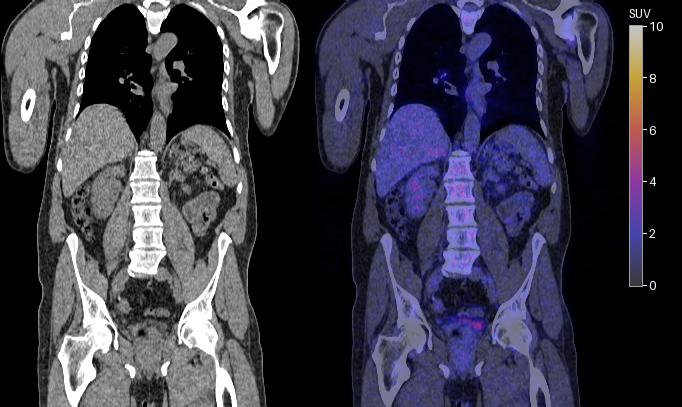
18F-FDG PET/CT, coronal slice; CT on the left, PET fused with CT on the right.
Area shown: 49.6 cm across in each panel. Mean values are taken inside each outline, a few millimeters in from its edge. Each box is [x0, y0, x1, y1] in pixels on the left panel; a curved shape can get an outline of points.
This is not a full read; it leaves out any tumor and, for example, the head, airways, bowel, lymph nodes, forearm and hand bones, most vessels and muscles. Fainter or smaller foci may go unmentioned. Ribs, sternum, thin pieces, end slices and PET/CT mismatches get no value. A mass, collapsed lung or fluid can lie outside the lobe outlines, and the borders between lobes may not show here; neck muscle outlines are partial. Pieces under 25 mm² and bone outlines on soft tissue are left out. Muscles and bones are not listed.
The plane lies in the middle of the trunk.
Anatomy and uptake:
- Left adrenal: [169, 146, 177, 164]
- Right adrenal: [128, 150, 131, 155]
- Bladder: [159, 323, 166, 329]
- Left kidney: [182, 186, 189, 190]
- Right kidney: [91, 165, 123, 217]; mean SUV 2.2
- Liver: [62, 103, 134, 196]; mean SUV 2.0
- Lower lobe of the left lung: [166, 77, 229, 142] and [165, 58, 172, 68]; mean SUV 0.5
- Lower lobe of the right lung: [79, 54, 151, 140]; mean SUV 0.5
- Middle lobe of the right lung: [84, 73, 98, 85]
- Upper lobe of the left lung: [160, 4, 222, 98]; mean SUV 0.4
- Upper lobe of the right lung: [85, 4, 146, 74]; mean SUV 0.3
- Pancreas: [180, 159, 199, 172]; mean SUV 1.6
- Spleen: [181, 126, 236, 187]; mean SUV 1.5
- Left atrium: [160, 90, 164, 95]
- Aorta: [150, 113, 165, 151] and [153, 34, 177, 59]; mean SUV 1.5
- Left iliac artery: [173, 276, 179, 286]
- Left iliac vein: [154, 266, 169, 278] and [173, 285, 181, 301]; mean SUV 1.2
- Right iliac vein: [112, 268, 127, 292]; mean SUV 1.7
- Pulmonary artery: [173, 62, 183, 68]